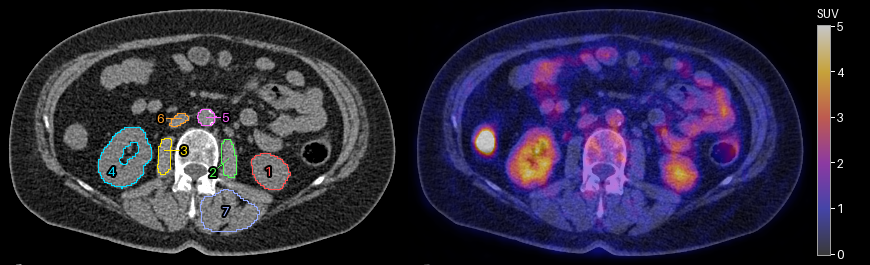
PET/CT with FDG, transverse slice; CT on the left, PET fused with CT on the right.
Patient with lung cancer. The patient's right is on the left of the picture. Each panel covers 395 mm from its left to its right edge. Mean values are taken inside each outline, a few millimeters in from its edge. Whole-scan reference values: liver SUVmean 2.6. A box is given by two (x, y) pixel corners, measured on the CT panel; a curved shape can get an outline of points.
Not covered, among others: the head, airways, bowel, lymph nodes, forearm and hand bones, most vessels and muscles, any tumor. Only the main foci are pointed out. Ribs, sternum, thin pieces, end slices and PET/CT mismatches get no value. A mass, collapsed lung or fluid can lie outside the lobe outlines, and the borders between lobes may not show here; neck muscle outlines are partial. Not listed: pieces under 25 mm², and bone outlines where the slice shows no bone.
The slice passes through the abdomen.
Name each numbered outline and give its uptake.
1: left kidney, SUVmean 3.0, above the liver
2: left psoas, SUVmean 1.1
3: right psoas, SUVmean 0.7
4: right kidney, SUVmean 3.1, above the liver
5: aorta, SUVmean 2.1, below the liver
6: inferior vena cava
7: left deep back muscles, SUVmean 0.9
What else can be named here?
Right deep back muscles: (127, 190)-(187, 228); SUVmean 0.9
Vertebrae (parts of two levels): (172, 129)-(220, 194) and (181, 181)-(190, 189) and (198, 183)-(207, 191) and (189, 201)-(194, 215); SUVmean 2.0
Right rib: (77, 179)-(91, 189)
Left rib: (314, 176)-(324, 183)
Increased uptake in or close to the left kidney lies at (268, 169)-(274, 176); peak SUV 4.4 in this picture. Increased uptake in or close to the right kidney lies at (115, 166)-(127, 177), (125, 141)-(138, 156) and (132, 161)-(139, 168); brightest of these: peak SUV 4.7 in this picture.
There is increased uptake outside the named organs at (68, 130)-(86, 153) (peak above SUV 5, the top of the scale).